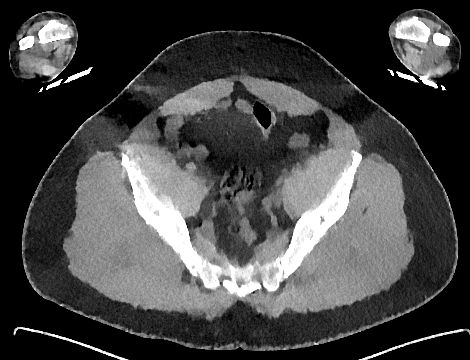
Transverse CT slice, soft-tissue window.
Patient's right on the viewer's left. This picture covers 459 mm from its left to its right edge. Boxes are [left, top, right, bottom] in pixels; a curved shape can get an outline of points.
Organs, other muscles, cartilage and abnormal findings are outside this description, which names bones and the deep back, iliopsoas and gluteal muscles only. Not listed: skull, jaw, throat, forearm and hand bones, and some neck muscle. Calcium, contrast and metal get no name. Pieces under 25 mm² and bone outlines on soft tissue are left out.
Pelvic level.
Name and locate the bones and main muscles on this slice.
[{"structure": "left ilium", "location": "outline 355,152 362,158 355,169 345,212 286,277 283,258 296,224 332,194 352,165"}, {"structure": "right ilium", "location": "outline 123,155 127,155 128,162 140,173 151,194 183,219 189,244 200,259 196,271 187,269 181,256 138,212 128,172 121,163"}, {"structure": "sacrum", "location": "[223, 259, 283, 297] and [198, 261, 219, 287]"}, {"structure": "left deep back muscles", "location": "[254, 293, 267, 304]"}, {"structure": "right deep back muscles", "location": "[219, 291, 224, 296]"}, {"structure": "left gluteus maximus", "location": "[277, 239, 407, 310]"}, {"structure": "right gluteus maximus", "location": "[72, 247, 207, 310]"}, {"structure": "left gluteus medius", "location": "[319, 167, 404, 264]"}, {"structure": "right gluteus medius", "location": "[74, 168, 171, 267]"}, {"structure": "left gluteus minimus", "location": "[334, 165, 375, 232]"}, {"structure": "right gluteus minimus", "location": "outline 109,162 121,168 134,207 159,238 140,232 123,218 115,204 106,172"}, {"structure": "left iliopsoas", "location": "[282, 144, 352, 212]"}, {"structure": "right iliopsoas", "location": "[129, 147, 199, 212]"}]